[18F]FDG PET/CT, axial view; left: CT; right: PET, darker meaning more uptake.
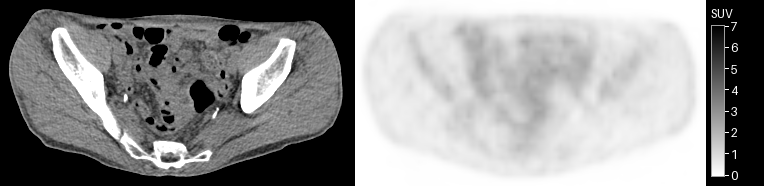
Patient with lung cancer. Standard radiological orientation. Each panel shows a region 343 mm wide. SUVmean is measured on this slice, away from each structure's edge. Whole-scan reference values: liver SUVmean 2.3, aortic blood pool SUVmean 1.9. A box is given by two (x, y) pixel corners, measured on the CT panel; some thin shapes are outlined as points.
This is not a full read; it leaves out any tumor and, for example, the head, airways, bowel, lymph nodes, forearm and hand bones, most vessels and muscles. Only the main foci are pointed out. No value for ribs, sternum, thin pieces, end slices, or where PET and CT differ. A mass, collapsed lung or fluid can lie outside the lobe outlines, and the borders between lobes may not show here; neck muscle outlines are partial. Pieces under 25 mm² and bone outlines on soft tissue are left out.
Pelvic level.
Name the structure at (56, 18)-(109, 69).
Right iliopsoas muscle, mean SUV 0.7.
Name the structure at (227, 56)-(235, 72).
Left external iliac vein.
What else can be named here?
Right external iliac artery: (110, 41)-(115, 49)
Right gluteus minimus: outline (38, 31) (45, 31) (48, 36) (52, 58) (74, 85) (78, 98) (61, 89) (39, 64) (35, 52); mean SUV 0.6
Left gluteus medius: (263, 41)-(336, 120); mean SUV 0.6
Left external iliac artery: (232, 47)-(239, 55)
Right iliac bone: outline (55, 28) (63, 28) (78, 52) (102, 74) (103, 98) (117, 128) (114, 135) (59, 66) (53, 50); mean SUV 1.3
Right external iliac vein: (113, 48)-(120, 63)
Left iliac bone: (241, 39)-(294, 112); mean SUV 1.3
Left iliopsoas muscle: (236, 25)-(296, 69); mean SUV 0.8
Right gluteus maximus: outline (32, 105) (94, 128) (119, 144) (129, 160) (121, 163) (97, 150) (53, 137) (36, 123) (30, 109); mean SUV 0.6
Sacrum: (121, 133)-(211, 167); mean SUV 1.2
Left gluteus maximus: outline (321, 108) (326, 108) (328, 115) (320, 126) (244, 150) (220, 166) (212, 163) (216, 151) (253, 128) (299, 118); mean SUV 0.5
Right gluteus medius: outline (23, 38) (29, 39) (38, 70) (71, 99) (85, 117) (39, 106) (21, 90) (13, 75) (13, 54); mean SUV 0.6
Left gluteus minimus: outline (307, 42) (314, 45) (314, 50) (305, 80) (286, 97) (269, 104) (297, 64) (298, 51); mean SUV 0.7